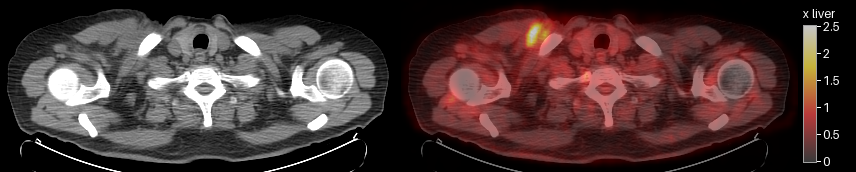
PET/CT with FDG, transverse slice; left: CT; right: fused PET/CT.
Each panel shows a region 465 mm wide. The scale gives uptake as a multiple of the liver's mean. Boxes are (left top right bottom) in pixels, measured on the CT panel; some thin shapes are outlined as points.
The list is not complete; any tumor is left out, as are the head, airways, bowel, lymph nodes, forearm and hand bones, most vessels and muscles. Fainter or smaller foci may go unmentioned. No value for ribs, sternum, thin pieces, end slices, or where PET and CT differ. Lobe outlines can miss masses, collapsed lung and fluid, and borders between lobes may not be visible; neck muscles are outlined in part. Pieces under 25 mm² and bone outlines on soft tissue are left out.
Level of the thoracic inlet.
[{"structure": "left lobe of the thyroid", "location": "(208 32 216 55)"}, {"structure": "right lobe of the thyroid", "location": "(177 33 192 54)"}, {"structure": "left paraspinal muscles", "location": "(212 99 233 124)", "uptake": "about 0.5 x liver"}, {"structure": "right paraspinal muscles", "location": "(173 99 199 123)", "uptake": "about 0.5 x liver"}, {"structure": "left clavicle", "location": "(236 37 260 56)"}, {"structure": "right clavicle", "location": "(138 34 159 55)"}, {"structure": "left humerus", "location": "(316 59 352 100)", "uptake": "about 0.1 x liver"}, {"structure": "right humerus", "location": "(48 68 81 102)", "uptake": "about 0.3 x liver"}, {"structure": "left scapula", "location": "(291 71 326 101) and (309 114 328 129)", "uptake": "about 0.5 x liver"}, {"structure": "right scapula", "location": "(65 73 109 105) and (78 112 96 136)", "uptake": "about 0.5 x liver"}, {"structure": "vertebra", "location": "(182 69 224 126)", "uptake": "about 0.6 x liver"}, {"structure": "right rib", "location": "(149 71 189 91)"}, {"structure": "left rib", "location": "(219 73 257 88)"}]
A focus of increased uptake lies in the lower neck, right of the midline, next to the right clavicle, at (126 23 146 45); peak above the display maximum of 2.5 x liver.